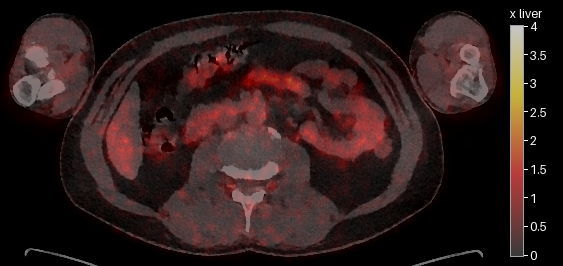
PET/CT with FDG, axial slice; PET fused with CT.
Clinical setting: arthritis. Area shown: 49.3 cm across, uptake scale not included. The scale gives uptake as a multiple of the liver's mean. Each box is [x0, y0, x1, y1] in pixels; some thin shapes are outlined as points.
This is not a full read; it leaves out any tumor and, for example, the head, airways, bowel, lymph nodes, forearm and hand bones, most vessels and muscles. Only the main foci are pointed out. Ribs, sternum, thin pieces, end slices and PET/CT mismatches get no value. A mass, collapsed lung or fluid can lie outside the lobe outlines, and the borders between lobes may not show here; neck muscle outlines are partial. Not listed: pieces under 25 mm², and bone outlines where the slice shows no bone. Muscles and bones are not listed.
Abdomen.
| Structure | Location | Uptake |
|---|---|---|
| liver | [106, 85, 139, 177] | mean uptake on this slice 0.8 times the whole liver's mean |
| aorta | [246, 109, 265, 125] | mean uptake 0.7 times the liver's |
| inferior vena cava | [218, 114, 236, 127] | - |